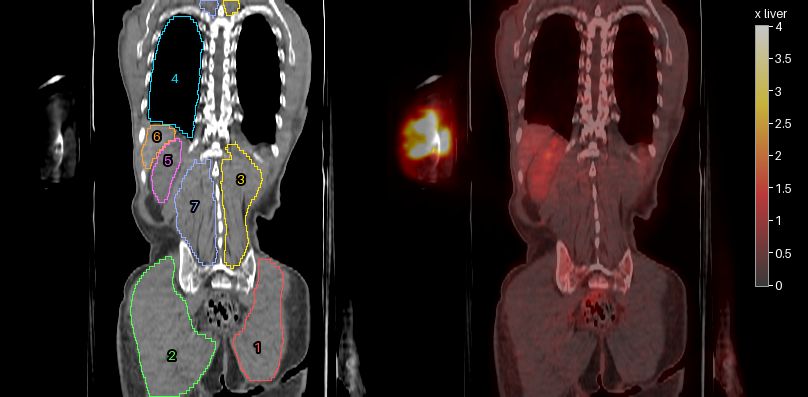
18F-FDG PET/CT, coronal view; CT on the left, PET fused with CT on the right.
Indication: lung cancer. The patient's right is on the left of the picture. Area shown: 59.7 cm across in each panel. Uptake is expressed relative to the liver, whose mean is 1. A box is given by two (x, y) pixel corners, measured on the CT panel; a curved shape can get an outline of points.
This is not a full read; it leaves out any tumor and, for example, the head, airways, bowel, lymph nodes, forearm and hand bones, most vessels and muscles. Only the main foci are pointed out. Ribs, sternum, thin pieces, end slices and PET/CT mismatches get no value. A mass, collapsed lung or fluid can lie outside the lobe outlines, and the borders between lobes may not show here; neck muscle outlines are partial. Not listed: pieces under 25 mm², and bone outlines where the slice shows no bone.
The plane lies in the back part of the trunk.
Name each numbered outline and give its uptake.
1: left gluteus maximus, about 0.3 x liver
2: right gluteus maximus, about 0.3 x liver
3: left paraspinal muscles, about 0.4 x liver
4: lower lobe of the right lung, about 0.2 x liver
5: right kidney, about 1.2 x liver
6: liver, mean uptake on this slice 0.9 times the whole liver's mean
7: right paraspinal muscles, about 0.4 x liver
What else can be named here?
Lower lobe of the left lung: (237, 16)-(280, 140); about 0.2 x liver
Left iliac bone: (242, 250)-(255, 287); about 0.8 x liver
Right iliac bone: (179, 241)-(195, 290); about 0.9 x liver
Sacrum: outline (220, 259) (222, 266) (231, 269) (232, 272) (237, 272) (238, 269) (245, 278) (248, 278) (250, 287) (247, 293) (245, 290) (237, 290) (237, 275) (228, 274) (224, 268) (216, 268) (210, 274) (206, 274) (192, 293) (192, 275) (197, 275) (198, 269) (203, 269) (204, 266) (209, 266) (210, 269) (213, 266) (218, 266) and (212, 275)-(230, 287); about 0.8 x liver
Left scapula: outline (270, 0) (274, 0) (274, 5) (290, 31) (294, 56) (292, 65) (289, 62) (290, 38) (288, 31) (279, 16) (276, 15)
Right scapula: outline (154, 0) (158, 0) (158, 2) (156, 2) (154, 8) (151, 9) (147, 22) (148, 33) (141, 44) (141, 55) (138, 55) (138, 44) (139, 41) (145, 37) (146, 19)
Vertebrae (parts of 14 levels): (218, 6)-(223, 15) and (201, 9)-(239, 27) and (206, 28)-(217, 37) and (223, 28)-(233, 40) and (210, 41)-(214, 52) and (224, 41)-(229, 55) and (209, 59)-(213, 71) and (223, 59)-(228, 71) and (208, 75)-(213, 90) and (222, 75)-(229, 90) and (204, 91)-(214, 112) and (221, 91)-(232, 115) and (203, 109)-(232, 137) and (202, 128)-(207, 143) and (226, 134)-(228, 143) and (205, 141)-(221, 155) and (200, 153)-(204, 158) and (212, 163)-(217, 177) and (216, 184)-(218, 199) and (217, 203)-(221, 218) and (218, 222)-(221, 230) and (218, 238)-(221, 246)
Right ribs: outline (184, 6) (191, 6) (192, 9) (197, 9) (198, 15) (187, 15) (186, 12) (176, 12) (175, 15) (169, 15) (168, 18) (163, 18) (162, 21) (159, 21) (164, 13) (171, 13) (172, 9) (183, 9) and (200, 25)-(204, 30) and (152, 31)-(159, 43) and (204, 41)-(208, 49) and (148, 53)-(152, 65) and (202, 59)-(207, 65) and (145, 72)-(150, 87) and (202, 75)-(206, 83) and (200, 94)-(205, 102) and (141, 100)-(145, 112) and (196, 113)-(201, 121) and (139, 128)-(143, 143) and (190, 138)-(197, 149) and (141, 172)-(144, 180)
Left ribs: (240, 6)-(271, 18) and (234, 25)-(240, 37) and (272, 28)-(280, 37) and (231, 41)-(236, 52) and (278, 50)-(283, 62) and (230, 56)-(235, 68) and (281, 72)-(284, 83) and (231, 75)-(235, 83) and (281, 94)-(285, 105) and (231, 94)-(238, 102) and (234, 109)-(241, 121) and (276, 116)-(280, 127) and (272, 144)-(277, 155) and (253, 153)-(258, 158)
An area of increased uptake lies at the level of the lower chest or upper abdomen, 26 cm right of the midline, covering (27, 106)-(73, 158); peak above the display maximum of 4 x liver.